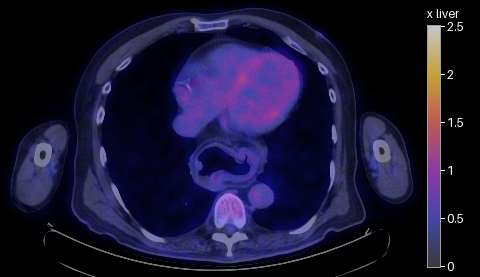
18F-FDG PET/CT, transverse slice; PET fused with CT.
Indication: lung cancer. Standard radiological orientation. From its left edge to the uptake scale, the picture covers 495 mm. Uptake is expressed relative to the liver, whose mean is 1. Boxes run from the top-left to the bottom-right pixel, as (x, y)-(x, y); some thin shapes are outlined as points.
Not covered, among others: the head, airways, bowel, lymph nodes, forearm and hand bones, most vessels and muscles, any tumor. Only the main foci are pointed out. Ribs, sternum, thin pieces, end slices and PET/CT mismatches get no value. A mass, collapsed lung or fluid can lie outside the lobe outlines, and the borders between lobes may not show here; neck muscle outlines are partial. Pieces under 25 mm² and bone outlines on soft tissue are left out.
Chest.
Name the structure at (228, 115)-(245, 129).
Left atrium.
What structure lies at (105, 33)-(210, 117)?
Right middle lobe, mean uptake 0.1 times the liver's.
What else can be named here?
Right atrium: (171, 65)-(221, 126); mean uptake 0.6 times the liver's
Right humerus: (34, 143)-(51, 166); mean uptake 0.1 times the liver's
Left upper lobe: outline (237, 28) (266, 29) (318, 68) (330, 102) (330, 136) (312, 128) (287, 133) (276, 131) (301, 105) (305, 94) (302, 70) (293, 58) (272, 46) (230, 34) (230, 29); mean uptake 0.1 times the liver's
Left ribs: (293, 44)-(305, 54) and (319, 63)-(327, 74) and (329, 90)-(335, 102) and (332, 127)-(335, 142) and (329, 162)-(333, 190) and (291, 217)-(315, 233)
Left deep back muscles: (234, 239)-(278, 256); mean uptake 0.3 times the liver's
Aorta: (248, 183)-(273, 209); mean uptake 0.6 times the liver's
Right ventricle: (198, 43)-(265, 95); mean uptake 0.6 times the liver's
Myocardium: outline (267, 53) (284, 56) (296, 65) (300, 73) (300, 89) (286, 115) (272, 128) (257, 133) (249, 131) (248, 128) (266, 121) (288, 97) (293, 85) (290, 69) (277, 60) (267, 60) (255, 69) (247, 84) (232, 96) (230, 110) (223, 96) (228, 86) (251, 61); mean uptake 0.9 times the liver's
Sternum: (196, 19)-(227, 30)
Vertebra: (214, 193)-(245, 227) and (212, 233)-(246, 250); mean uptake 0.8 times the liver's
Right deep back muscles: (184, 242)-(223, 255)
Right upper lobe: (142, 36)-(173, 54)
Left ventricle: (231, 61)-(292, 128); mean uptake 0.7 times the liver's
Left lower lobe: (253, 129)-(330, 228); mean uptake 0.2 times the liver's
Right lower lobe: (103, 95)-(215, 235); mean uptake 0.2 times the liver's
Right ribs: (116, 58)-(130, 71) and (103, 82)-(110, 94) and (97, 107)-(103, 124) and (101, 147)-(105, 165) and (112, 185)-(129, 214) and (142, 229)-(164, 242)
Left humerus: (373, 140)-(389, 161); mean uptake 0.1 times the liver's
Inferior vena cava: (173, 114)-(205, 136); mean uptake 0.6 times the liver's